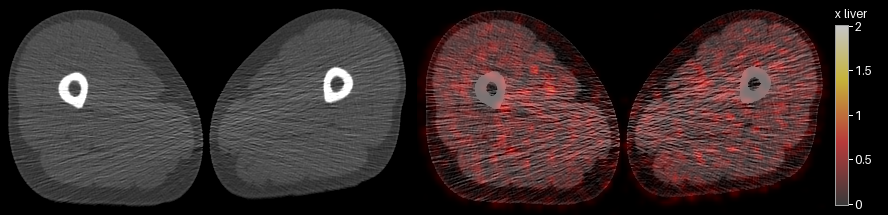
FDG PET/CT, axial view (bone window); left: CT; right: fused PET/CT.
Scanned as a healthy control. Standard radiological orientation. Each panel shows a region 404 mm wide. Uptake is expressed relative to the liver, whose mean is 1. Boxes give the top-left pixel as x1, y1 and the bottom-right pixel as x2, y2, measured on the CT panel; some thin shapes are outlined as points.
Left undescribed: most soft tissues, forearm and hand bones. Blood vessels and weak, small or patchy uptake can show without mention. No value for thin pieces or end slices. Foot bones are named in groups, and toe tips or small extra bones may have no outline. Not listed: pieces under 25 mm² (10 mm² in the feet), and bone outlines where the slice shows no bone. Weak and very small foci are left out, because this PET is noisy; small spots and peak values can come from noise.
Thigh level.
[{"structure": "left femur", "location": "x1=322 y1=66 x2=353 y2=103", "uptake": "mean uptake 0.1 times the liver's"}, {"structure": "right femur", "location": "x1=57 y1=71 x2=88 y2=108", "uptake": "mean uptake 0.1 times the liver's"}]